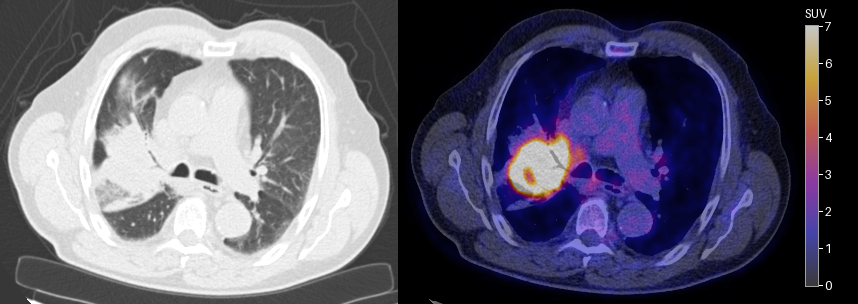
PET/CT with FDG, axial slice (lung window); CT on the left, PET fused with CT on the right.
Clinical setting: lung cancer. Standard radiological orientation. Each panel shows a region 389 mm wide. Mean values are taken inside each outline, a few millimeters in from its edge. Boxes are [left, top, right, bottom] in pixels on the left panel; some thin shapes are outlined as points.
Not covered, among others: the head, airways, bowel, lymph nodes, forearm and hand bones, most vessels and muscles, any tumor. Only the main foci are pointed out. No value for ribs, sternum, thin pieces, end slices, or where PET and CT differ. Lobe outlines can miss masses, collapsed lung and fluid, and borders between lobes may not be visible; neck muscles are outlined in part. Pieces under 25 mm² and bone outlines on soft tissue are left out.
The slice passes through the chest.
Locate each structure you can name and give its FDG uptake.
[{"structure": "left lower lobe", "location": "[224, 192, 297, 255]", "uptake": "SUVmean about 0.8"}, {"structure": "right lower lobe", "location": "[103, 189, 180, 240]", "uptake": "SUVmean about 0.8"}, {"structure": "left upper lobe", "location": "[227, 58, 320, 212]", "uptake": "SUVmean about 0.6"}, {"structure": "right upper lobe", "location": "outline 146,49 171,50 197,59 200,65 171,78 156,99 150,131 140,127 131,111 128,114 130,123 122,122 122,127 114,124 102,140 107,156 95,168 93,144 101,102 124,62 and [99, 191, 119, 209] and [95, 188, 104, 196] and [163, 184, 169, 191]", "uptake": "SUVmean about 0.6"}, {"structure": "aorta", "location": "[170, 96, 205, 134] and [215, 201, 251, 237]", "uptake": "SUVmean about 1.6"}, {"structure": "pulmonary artery", "location": "[189, 90, 256, 192]", "uptake": "SUVmean about 1.8"}, {"structure": "left deep back muscles", "location": "[189, 255, 226, 278]", "uptake": "SUVmean about 0.9"}, {"structure": "right deep back muscles", "location": "[143, 250, 179, 269]", "uptake": "SUVmean about 1.0"}, {"structure": "left scapula", "location": "outline 346,190 350,194 349,202 333,212 326,233 300,258 301,252 309,248 325,231 330,211"}, {"structure": "right scapula", "location": "outline 51,151 55,152 58,158 57,176 66,197 75,208 80,210 88,228 66,201 57,182 56,174 47,163 47,156"}, {"structure": "sternum", "location": "[203, 42, 234, 56]"}, {"structure": "vertebrae (parts of two levels)", "location": "[175, 199, 205, 235] and outline 170,239 176,239 184,247 200,244 216,257 203,251 183,252 173,246 164,246 159,251 154,252 158,246 168,243 and [181, 256, 188, 265]", "uptake": "SUVmean about 1.8"}, {"structure": "right ribs", "location": "outline 125,53 105,85 93,128 86,140 87,121 95,97 109,70 and [81, 159, 89, 194] and [92, 215, 116, 244]"}, {"structure": "left ribs", "location": "outline 295,59 299,59 317,79 324,96 327,146 319,175 320,102 315,85 and [296, 195, 315, 231] and [254, 244, 285, 264]"}]
An area of increased uptake lies in the chest, right of the midline, next to the right upper lobe and the right lower lobe, covering [105, 132, 181, 198]; peak over SUV 7, where the scale ends.